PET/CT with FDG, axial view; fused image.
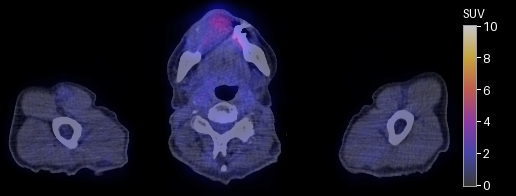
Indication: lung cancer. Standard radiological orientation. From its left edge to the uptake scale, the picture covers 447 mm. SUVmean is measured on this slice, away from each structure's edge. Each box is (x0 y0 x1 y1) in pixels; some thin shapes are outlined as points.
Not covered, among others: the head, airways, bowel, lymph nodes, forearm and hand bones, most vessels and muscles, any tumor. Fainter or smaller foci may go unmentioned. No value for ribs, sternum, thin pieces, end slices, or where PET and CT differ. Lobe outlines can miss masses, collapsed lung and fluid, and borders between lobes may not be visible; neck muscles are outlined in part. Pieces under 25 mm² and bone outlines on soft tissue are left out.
Level of the middle cervical spine.
[{"structure": "left humerus", "location": "(387 110 413 145)", "uptake": "mean SUV 0.9"}, {"structure": "right humerus", "location": "(53 117 81 148)", "uptake": "mean SUV 0.9"}, {"structure": "cervical vertebrae (parts of two levels)", "location": "(211 103 233 117) and (208 108 236 122) and outline 195,115 204,118 217,134 230,131 235,123 247,118 251,134 247,137 232,136 225,148 214,154 211,135 194,128", "uptake": "mean SUV 0.8"}]
Focal uptake at the level of the middle of the neck, over 4 cm in front of the spine, near the midline, at (204 11 244 49): SUV up to 4.0 here.